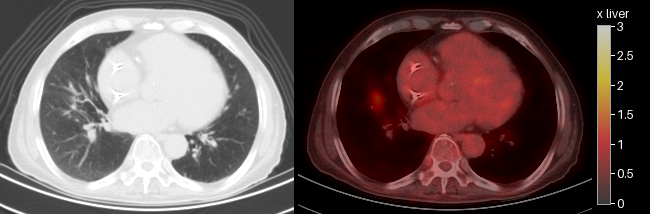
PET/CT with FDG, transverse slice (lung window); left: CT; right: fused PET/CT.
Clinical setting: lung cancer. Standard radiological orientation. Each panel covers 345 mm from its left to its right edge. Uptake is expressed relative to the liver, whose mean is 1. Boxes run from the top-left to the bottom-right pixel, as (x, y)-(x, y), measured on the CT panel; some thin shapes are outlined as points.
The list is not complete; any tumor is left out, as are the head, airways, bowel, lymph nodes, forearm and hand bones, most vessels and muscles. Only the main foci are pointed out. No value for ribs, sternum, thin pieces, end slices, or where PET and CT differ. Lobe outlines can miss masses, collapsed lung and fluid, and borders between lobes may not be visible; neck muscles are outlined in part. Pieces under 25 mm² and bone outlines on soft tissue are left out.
The slice passes through the chest.
[{"structure": "left lower lobe", "location": "(171, 120)-(255, 182)", "uptake": "mean uptake 0.2 times the liver's"}, {"structure": "right lower lobe", "location": "(39, 93)-(133, 181)", "uptake": "mean uptake 0.3 times the liver's"}, {"structure": "right middle lobe", "location": "(42, 31)-(133, 105)", "uptake": "mean uptake 0.2 times the liver's"}, {"structure": "left upper lobe", "location": "outline (185, 33) (201, 33) (214, 38) (247, 69) (256, 93) (256, 132) (215, 121) (229, 96) (224, 74) (214, 56) (189, 39)", "uptake": "mean uptake 0.2 times the liver's"}, {"structure": "myocardium", "location": "outline (197, 56) (205, 59) (222, 80) (223, 97) (208, 119) (199, 124) (185, 125) (180, 117) (192, 115) (205, 105) (212, 93) (212, 83) (198, 70) (178, 85) (163, 80) (163, 76) (171, 73) (188, 58)", "uptake": "mean uptake 0.9 times the liver's"}, {"structure": "left atrium", "location": "(116, 100)-(177, 132)", "uptake": "mean uptake 0.8 times the liver's"}, {"structure": "right atrium", "location": "(99, 55)-(138, 102)", "uptake": "mean uptake 0.9 times the liver's"}, {"structure": "left ventricle", "location": "(157, 71)-(211, 116)", "uptake": "mean uptake 0.9 times the liver's"}, {"structure": "right ventricle", "location": "(136, 34)-(199, 76)", "uptake": "mean uptake 0.8 times the liver's"}, {"structure": "aorta", "location": "(164, 134)-(187, 158) and (141, 82)-(151, 96)", "uptake": "mean uptake 0.8 times the liver's"}, {"structure": "left deep back muscles", "location": "(150, 180)-(182, 195)"}, {"structure": "right deep back muscles", "location": "(112, 180)-(141, 194)"}, {"structure": "sternum", "location": "(147, 24)-(159, 28)"}, {"structure": "vertebrae (parts of two levels)", "location": "(123, 134)-(170, 186) and (143, 177)-(149, 192)", "uptake": "mean uptake 0.7 times the liver's"}, {"structure": "right ribs", "location": "(67, 32)-(79, 45) and (33, 81)-(42, 111) and outline (37, 141) (42, 142) (60, 178) (46, 164) (41, 155) and (87, 174)-(115, 188)"}, {"structure": "left ribs", "location": "(223, 41)-(237, 54) and (258, 90)-(265, 127) and outline (251, 154) (254, 154) (252, 161) (244, 173) (229, 186) (219, 190) and outline (175, 173) (204, 189) (195, 190) (177, 183) (176, 180) (172, 179)"}]